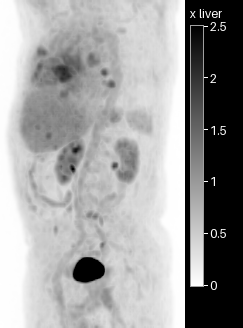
MIP of an FDG PET scan, seen from 45° left of the front (left anterior oblique), shoulders to thighs, in inverted gray scale.
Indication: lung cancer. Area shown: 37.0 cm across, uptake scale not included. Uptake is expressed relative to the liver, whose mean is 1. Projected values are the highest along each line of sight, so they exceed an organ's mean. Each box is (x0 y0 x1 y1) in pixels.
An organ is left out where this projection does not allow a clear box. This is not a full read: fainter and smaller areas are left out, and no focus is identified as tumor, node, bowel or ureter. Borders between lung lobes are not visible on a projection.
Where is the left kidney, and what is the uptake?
At (110 139 140 188); up to 1.9 x liver.
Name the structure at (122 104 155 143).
Spleen, around 0.6 on the scale as projected.
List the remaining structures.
Liver: (18 89 92 158); around 1.1 on the scale as projected
Bladder: (71 257 106 283); peak above the display maximum of 2.5 x liver
Right kidney: (53 139 87 188); peak above the display maximum of 2.5 x liver
Increased uptake in the chest, right of the midline covers (45 52 82 83) (up to 2.1 x liver).